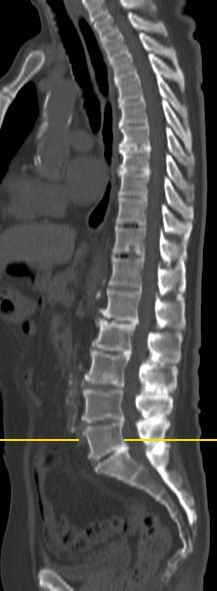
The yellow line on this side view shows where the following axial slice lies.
Level: L5.
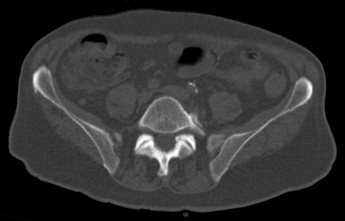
CT, axial slice, bone window.
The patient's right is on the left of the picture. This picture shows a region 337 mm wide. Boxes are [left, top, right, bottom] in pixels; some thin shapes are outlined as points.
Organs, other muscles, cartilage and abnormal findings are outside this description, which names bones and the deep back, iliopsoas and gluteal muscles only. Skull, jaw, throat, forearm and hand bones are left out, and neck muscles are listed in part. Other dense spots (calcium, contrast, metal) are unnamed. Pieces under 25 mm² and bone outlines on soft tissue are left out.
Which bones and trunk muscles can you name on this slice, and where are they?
| Structure | Location |
|---|---|
| L5 vertebra | [139, 96, 202, 134] and outline 149,141 166,153 174,149 177,141 184,141 193,151 182,158 169,158 167,174 159,175 159,161 137,152 |
| left ilium | outline 302,76 313,87 310,98 249,138 215,183 209,162 219,155 223,141 234,133 254,130 275,116 288,103 294,84 |
| right ilium | outline 40,65 50,70 54,92 72,113 107,131 113,142 113,152 119,158 113,174 103,166 102,156 83,128 56,104 37,90 35,92 32,73 |
| sacrum | [206, 135, 224, 152] and [114, 133, 121, 141] |
| left deep back muscles | [172, 158, 208, 192] |
| right deep back muscles | [120, 155, 158, 189] |
| left gluteus medius | outline 300,107 305,107 304,121 290,140 278,149 245,163 234,164 240,151 252,139 |
| right gluteus medius | outline 42,99 90,139 97,151 96,160 58,134 40,106 |
| left psoas | [209, 91, 239, 120] |
| left iliacus | outline 288,95 287,101 278,112 256,126 244,130 228,129 231,125 247,121 255,113 276,104 |
| right psoas | [106, 84, 136, 115] |
| right iliacus | outline 62,96 78,107 93,113 101,119 101,124 92,123 72,112 63,103 |